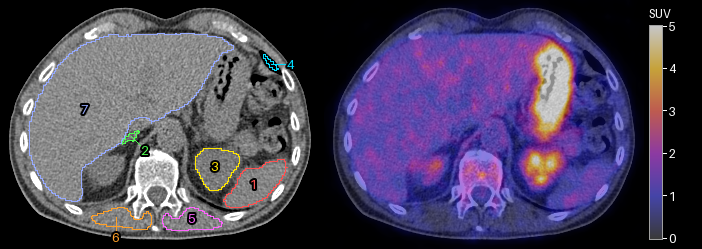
PET/CT with FDG, transverse slice; left: CT; right: fused PET/CT.
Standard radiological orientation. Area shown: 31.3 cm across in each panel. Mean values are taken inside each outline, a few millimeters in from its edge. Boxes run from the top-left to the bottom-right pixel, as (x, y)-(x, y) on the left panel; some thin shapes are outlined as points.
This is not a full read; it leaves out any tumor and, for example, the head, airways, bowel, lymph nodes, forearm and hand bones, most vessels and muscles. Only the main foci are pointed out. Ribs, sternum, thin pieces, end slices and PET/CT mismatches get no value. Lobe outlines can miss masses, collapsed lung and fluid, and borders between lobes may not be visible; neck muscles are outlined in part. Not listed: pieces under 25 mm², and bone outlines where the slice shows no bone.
Abdomen.
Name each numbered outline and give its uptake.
1: spleen, SUVmean 1.3, similar to the liver
2: right adrenal gland
3: left kidney, SUVmean 3.7, well above the liver
4: left upper lobe
5: left deep back muscles, SUVmean 0.5
6: right deep back muscles, SUVmean 0.4
7: liver, SUVmean 1.5
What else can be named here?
Left adrenal gland: (194, 130)-(201, 141)
Right kidney: (88, 154)-(124, 186)
Pancreas: (242, 133)-(258, 153)
Stomach: (205, 50)-(250, 140); above SUV 5, the top of the scale
Aorta: (157, 122)-(184, 150); SUVmean 1.3, similar to the liver
Inferior vena cava: (129, 118)-(150, 130)
Vertebra: (132, 151)-(181, 218); SUVmean 2.0
Right ribs: (40, 62)-(54, 80) and (23, 99)-(33, 113) and (20, 131)-(27, 150) and (31, 171)-(41, 189) and (127, 187)-(135, 200) and (65, 204)-(81, 214)
Left ribs: (282, 68)-(293, 89) and (291, 111)-(298, 129) and (292, 147)-(299, 163) and (272, 184)-(282, 200) and (178, 188)-(187, 199) and (225, 211)-(244, 220)
On PET there is increased uptake at (206, 154)-(218, 168), (214, 175)-(220, 181) and (222, 157)-(230, 169), in or next to the left kidney (highest among them: peak above SUV 5, the top of the scale).